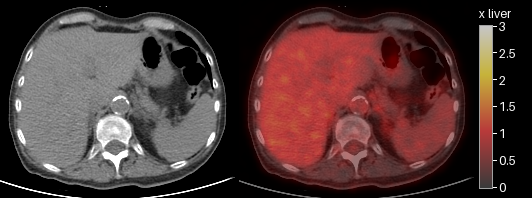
FDG PET/CT, axial slice; CT on the left, PET fused with CT on the right.
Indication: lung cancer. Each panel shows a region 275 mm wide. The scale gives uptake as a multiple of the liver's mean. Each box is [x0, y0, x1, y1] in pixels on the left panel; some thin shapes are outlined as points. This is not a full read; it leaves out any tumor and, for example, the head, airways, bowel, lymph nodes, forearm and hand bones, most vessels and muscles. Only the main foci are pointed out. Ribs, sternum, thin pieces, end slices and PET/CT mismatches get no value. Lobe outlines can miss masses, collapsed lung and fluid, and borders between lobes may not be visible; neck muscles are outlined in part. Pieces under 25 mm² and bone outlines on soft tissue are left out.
Abdominal level.
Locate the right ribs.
At [25, 50, 31, 60] and [19, 77, 23, 86] and [16, 99, 20, 110] and [17, 130, 24, 144] and [91, 145, 97, 155] and [43, 164, 59, 171].
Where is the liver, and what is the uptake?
At [21, 28, 147, 167]; mean uptake on this slice 1.0 times the whole liver's mean.
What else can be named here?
Aorta: [109, 96, 129, 113]; mean uptake 0.8 times the liver's
Vertebra: [97, 116, 130, 147] and outline 125,150 127,151 127,155 119,160 117,169 118,175 116,166 110,159 99,157 103,152 116,156
Pancreas: [139, 91, 158, 114]
Left ribs: [206, 54, 212, 64] and [213, 79, 217, 87] and [215, 101, 218, 110] and [207, 132, 214, 145] and [132, 144, 143, 154] and [171, 161, 185, 167]
Right deep back muscles: [72, 162, 113, 179]; mean uptake 0.4 times the liver's
Left deep back muscles: [121, 158, 162, 177]; mean uptake 0.3 times the liver's
Left lower lobe: [202, 55, 209, 74]
Right adrenal gland: [89, 111, 94, 131]
Left adrenal gland: [135, 105, 143, 117]
Spleen: [153, 95, 213, 160]; mean uptake 0.7 times the liver's
Inferior vena cava: [89, 95, 104, 110]
Stomach: [139, 36, 174, 85]; mean uptake 0.7 times the liver's
Left upper lobe: [177, 32, 193, 44]